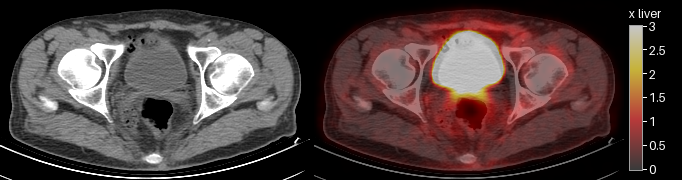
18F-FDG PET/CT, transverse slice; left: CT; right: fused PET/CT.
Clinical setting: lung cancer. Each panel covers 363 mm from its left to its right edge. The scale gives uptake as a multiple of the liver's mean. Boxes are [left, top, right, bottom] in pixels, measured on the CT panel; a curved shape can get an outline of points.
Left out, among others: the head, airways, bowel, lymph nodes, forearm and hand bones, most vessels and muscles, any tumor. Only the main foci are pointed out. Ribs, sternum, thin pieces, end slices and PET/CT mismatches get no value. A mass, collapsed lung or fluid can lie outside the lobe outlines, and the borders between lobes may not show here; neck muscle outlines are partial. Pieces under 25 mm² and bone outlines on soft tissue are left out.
Pelvic level.
Urinary bladder [125, 43, 186, 88]: peak above 3 times the liver's mean, the top of the scale. The left external iliac or femoral artery is at [207, 33, 217, 40]. Right external iliac or femoral artery at [88, 29, 97, 36]. Left external iliac or femoral vein at [198, 37, 208, 46]. Right external iliac or femoral vein: [97, 33, 108, 42]. Left gluteus maximus [175, 110, 276, 158]: mean uptake 0.3 times the liver's. Right gluteus maximus, [28, 111, 132, 161], mean uptake 0.3 times the liver's. Left gluteus medius [274, 67, 288, 101]: mean uptake 0.3 times the liver's. Right gluteus medius [18, 62, 42, 107]: mean uptake 0.3 times the liver's. Left gluteus minimus at outline 266,59 269,61 267,83 256,95 250,96 259,81. Right gluteus minimus at [40, 76, 63, 99]. Left iliopsoas [215, 32, 251, 51]: mean uptake 0.5 times the liver's. Right iliopsoas, [55, 29, 88, 45], mean uptake 0.3 times the liver's. Left hip bone around the acetabulum outline 189,46 214,47 220,51 220,58 207,65 205,74 218,88 235,97 230,104 197,122 194,119 202,103 202,82 200,69 189,54: mean uptake 0.6 times the liver's. Right hip bone around the acetabulum, outline 95,44 123,46 122,52 108,69 104,88 106,117 79,102 71,94 75,87 85,87 94,80 98,66 102,63 89,50, mean uptake 0.4 times the liver's. Coccyx or lowest sacrum at [145, 154, 161, 162]. Left femur, [210, 53, 253, 96], mean uptake 0.3 times the liver's. The right femur is at [58, 48, 100, 89] and [44, 99, 53, 108], mean uptake 0.2 times the liver's.
Increased uptake in or close to the urinary bladder lies at [118, 31, 189, 96]; peak above 3 times the liver's mean, the top of the scale.